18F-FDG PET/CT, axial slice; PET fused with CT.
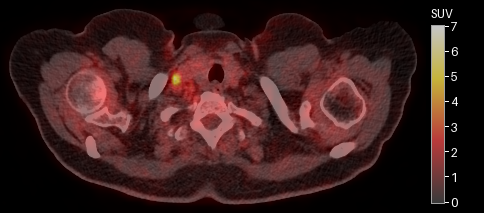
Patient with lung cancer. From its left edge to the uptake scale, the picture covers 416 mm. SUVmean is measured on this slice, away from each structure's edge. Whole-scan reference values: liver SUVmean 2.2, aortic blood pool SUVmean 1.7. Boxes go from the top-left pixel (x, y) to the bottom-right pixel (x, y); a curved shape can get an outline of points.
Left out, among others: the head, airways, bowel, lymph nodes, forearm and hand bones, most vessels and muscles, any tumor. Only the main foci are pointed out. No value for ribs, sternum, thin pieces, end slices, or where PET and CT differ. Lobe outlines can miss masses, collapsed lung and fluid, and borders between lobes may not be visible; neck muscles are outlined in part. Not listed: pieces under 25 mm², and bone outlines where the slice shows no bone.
Lower neck and top of the chest.
Left thyroid lobe at (224, 62) to (237, 86). The right thyroid lobe is at (195, 62) to (207, 85). Left deep back muscles (217, 135) to (241, 160): SUVmean about 1.2. The right deep back muscles are at (179, 133) to (204, 159), SUVmean about 1.1. The left clavicle is at outline (263, 78) (275, 86) (300, 133) (290, 130) (280, 119) (262, 86), SUVmean about 0.7. The right clavicle is at (148, 74) to (166, 101). Left humerus, (320, 77) to (365, 128), SUVmean about 1.0. Right humerus (65, 70) to (106, 116): SUVmean about 1.2. The left scapula is at (298, 103) to (330, 132) and (331, 142) to (355, 156), SUVmean about 1.0. The right scapula is at (84, 106) to (130, 130) and (84, 136) to (98, 156), SUVmean about 1.4. Vertebrae (parts of three levels), (202, 92) to (223, 98) and (190, 96) to (236, 148) and (176, 127) to (186, 138) and (239, 132) to (244, 137), SUVmean about 1.6. Right rib at (161, 108) to (178, 120). Left rib: (230, 104) to (260, 125).
Focal uptake in the lower neck, right of the midline, at (171, 72) to (181, 85): peak SUV 5.8 in this picture.